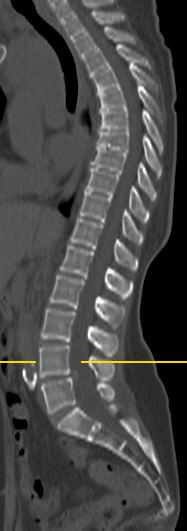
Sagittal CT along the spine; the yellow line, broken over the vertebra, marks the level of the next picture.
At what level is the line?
Level: L4.
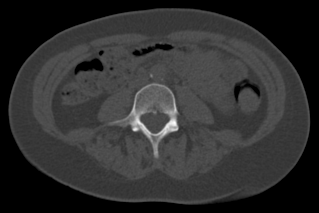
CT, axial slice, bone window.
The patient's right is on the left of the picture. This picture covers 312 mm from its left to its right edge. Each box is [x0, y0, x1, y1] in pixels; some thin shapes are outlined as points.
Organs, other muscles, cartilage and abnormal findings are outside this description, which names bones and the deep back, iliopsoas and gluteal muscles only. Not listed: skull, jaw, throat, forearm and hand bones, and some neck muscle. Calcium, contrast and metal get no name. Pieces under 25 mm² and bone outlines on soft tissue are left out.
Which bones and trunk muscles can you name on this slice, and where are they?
The L4 vertebra is at outline 152,83 171,89 177,109 175,122 178,128 158,141 157,157 153,154 152,143 140,130 132,130 131,124 124,127 110,124 127,117 132,111 136,92. The left deep back muscles are at [162, 134, 220, 177]. Right deep back muscles: [90, 132, 151, 176]. Left psoas at [178, 86, 211, 122]. Right psoas: [98, 88, 131, 120].